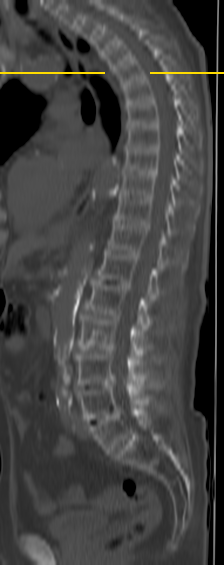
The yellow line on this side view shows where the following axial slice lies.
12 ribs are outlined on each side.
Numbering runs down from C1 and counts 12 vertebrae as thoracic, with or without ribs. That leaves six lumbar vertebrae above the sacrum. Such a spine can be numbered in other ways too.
The slice is at T5.
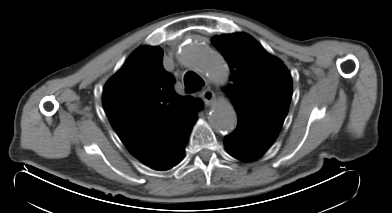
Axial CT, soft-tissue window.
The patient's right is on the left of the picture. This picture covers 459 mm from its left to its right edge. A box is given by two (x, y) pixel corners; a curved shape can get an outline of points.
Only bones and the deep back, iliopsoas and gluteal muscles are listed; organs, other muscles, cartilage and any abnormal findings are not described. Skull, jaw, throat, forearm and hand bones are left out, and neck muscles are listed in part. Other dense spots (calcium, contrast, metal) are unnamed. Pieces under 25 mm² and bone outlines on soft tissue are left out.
[{"structure": "T5 vertebra", "location": "(190, 121)-(217, 152) and (203, 168)-(211, 183)"}, {"structure": "part of T6", "location": "(207, 154)-(235, 169) and (175, 157)-(205, 178)"}, {"structure": "left 2nd rib", "location": "(261, 40)-(272, 53)"}, {"structure": "left 3rd rib", "location": "(291, 69)-(298, 80)"}, {"structure": "left 4th rib", "location": "(292, 90)-(298, 103)"}, {"structure": "left 5th rib", "location": "(284, 115)-(291, 128)"}, {"structure": "left 6th rib", "location": "(263, 143)-(279, 159) and (218, 148)-(235, 162)"}, {"structure": "right 2nd rib", "location": "(114, 57)-(123, 71)"}, {"structure": "right 3rd rib", "location": "(94, 85)-(101, 97)"}, {"structure": "right 4th rib", "location": "(97, 107)-(104, 120)"}, {"structure": "right 5th rib", "location": "(111, 133)-(120, 148)"}, {"structure": "right 6th rib", "location": "outline (187, 149) (191, 152) (190, 158) (183, 167) (174, 170) (169, 176) (141, 172) (134, 164) (138, 163) (156, 172) (166, 172) (178, 165) (187, 156)"}, {"structure": "sternum", "location": "(162, 15)-(218, 39)"}, {"structure": "left humerus", "location": "(337, 55)-(358, 77)"}, {"structure": "right humerus", "location": "(39, 96)-(57, 115)"}, {"structure": "left scapula", "location": "outline (316, 108) (319, 110) (324, 109) (323, 115) (310, 124) (307, 134) (297, 150) (289, 158) (274, 165) (280, 159) (291, 154) (299, 145) (306, 132) (309, 118)"}, {"structure": "right scapula", "location": "outline (93, 144) (98, 147) (114, 168) (130, 174) (131, 178) (143, 179) (143, 181) (138, 182) (125, 177) (114, 170) (99, 154) (89, 153) (86, 147)"}, {"structure": "left deep back muscles", "location": "(212, 169)-(237, 184)"}, {"structure": "right deep back muscles", "location": "(181, 170)-(204, 185)"}]